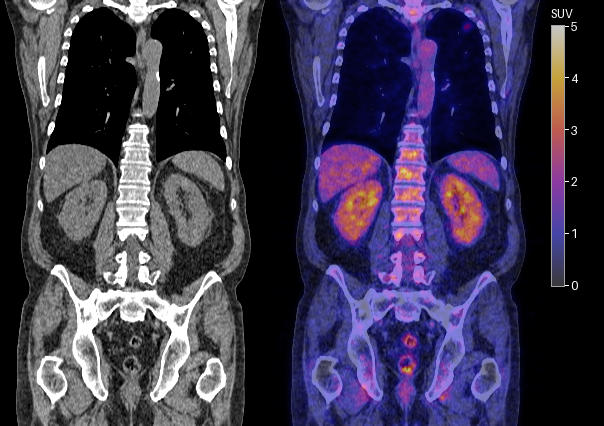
PET/CT with FDG, coronal reformat; left: CT; right: fused PET/CT.
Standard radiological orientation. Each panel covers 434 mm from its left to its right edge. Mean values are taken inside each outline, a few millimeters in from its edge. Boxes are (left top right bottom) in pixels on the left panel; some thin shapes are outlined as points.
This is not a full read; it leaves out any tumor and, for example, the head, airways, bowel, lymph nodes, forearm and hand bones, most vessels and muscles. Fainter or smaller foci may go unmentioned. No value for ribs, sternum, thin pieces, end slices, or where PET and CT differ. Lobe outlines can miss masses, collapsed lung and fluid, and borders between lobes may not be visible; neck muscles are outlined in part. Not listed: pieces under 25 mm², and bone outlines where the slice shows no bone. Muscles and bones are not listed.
The plane lies in the back part of the trunk.
| Structure | Location | Uptake |
|---|---|---|
| left kidney | (164 173 209 245) | SUVmean 2.9 |
| right kidney | (59 180 106 239) | SUVmean 2.9 |
| liver | (43 145 106 202) | SUVmean 2.2 |
| left lower lobe | (156 66 224 160) | SUVmean 0.4 |
| right lower lobe | (46 68 134 164) | SUVmean 0.4 |
| left upper lobe | (151 9 212 91) | SUVmean 0.4 |
| right upper lobe | (63 8 134 87) | SUVmean 0.4 |
| spleen | (172 150 223 189) | SUVmean 1.9 |
| aorta | (142 39 161 117) | SUVmean 1.8 |
Increased uptake in or close to the left kidney lies at (172 193 175 194) and (186 208 188 211); brightest of these: peak SUV 4.5 in this picture. Increased uptake in or close to the right kidney lies at (73 201 75 205), (85 193 88 194) and (93 199 99 204); brightest of these: peak SUV 4.5 in this picture.
There is also increased uptake at (128 368 134 371) (peak SUV 4.4 in this picture), outside the named organs.